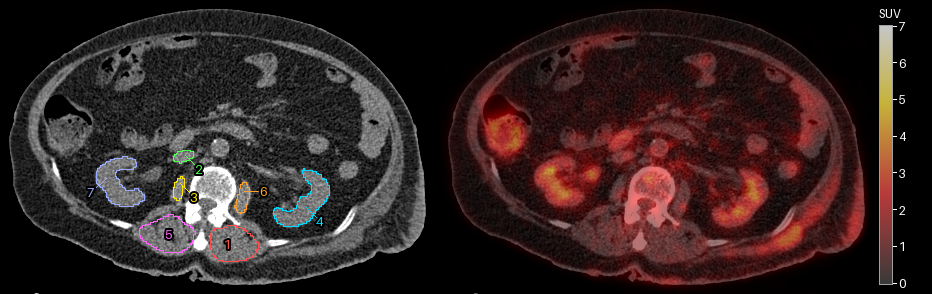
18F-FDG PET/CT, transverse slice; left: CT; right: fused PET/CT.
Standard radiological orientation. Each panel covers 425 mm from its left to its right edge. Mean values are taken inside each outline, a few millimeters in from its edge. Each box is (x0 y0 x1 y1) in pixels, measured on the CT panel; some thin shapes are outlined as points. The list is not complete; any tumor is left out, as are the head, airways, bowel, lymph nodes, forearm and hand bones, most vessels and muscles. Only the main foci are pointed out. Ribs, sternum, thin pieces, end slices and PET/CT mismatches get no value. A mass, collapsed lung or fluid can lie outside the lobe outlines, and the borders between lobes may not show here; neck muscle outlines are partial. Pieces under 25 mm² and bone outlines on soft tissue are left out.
The slice passes through the abdomen.
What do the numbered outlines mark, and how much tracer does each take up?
1: left deep back muscles, SUVmean 0.9
2: inferior vena cava
3: right psoas
4: left kidney, SUVmean 2.7
5: right deep back muscles, SUVmean 1.0
6: left psoas, SUVmean 1.2
7: right kidney, SUVmean 2.9
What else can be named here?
Aorta: (211 138 229 157); SUVmean 1.6
Vertebrae (parts of two levels): (185 167 238 226) and (191 213 198 221) and (208 214 213 221) and (194 233 206 249); SUVmean 2.1
Right rib: (111 221 130 227)
Left ribs: (336 207 356 234) and (268 239 287 244)
On PET there is increased uptake at (108 168 114 172), in or next to the right kidney (peak SUV 4.5 in this picture).